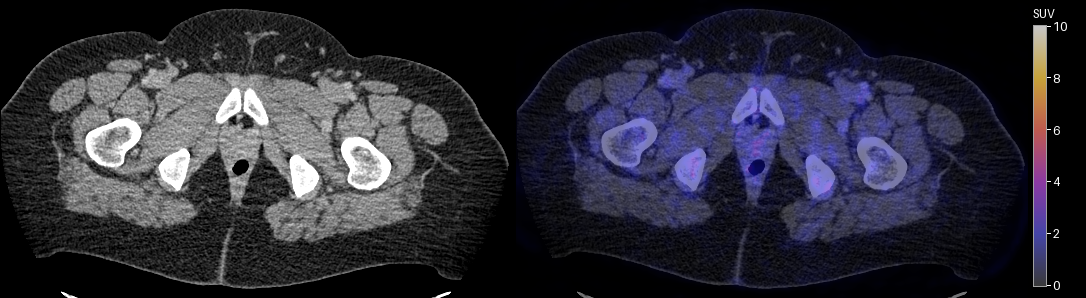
[18F]FDG PET/CT, axial view; left: CT; right: fused PET/CT.
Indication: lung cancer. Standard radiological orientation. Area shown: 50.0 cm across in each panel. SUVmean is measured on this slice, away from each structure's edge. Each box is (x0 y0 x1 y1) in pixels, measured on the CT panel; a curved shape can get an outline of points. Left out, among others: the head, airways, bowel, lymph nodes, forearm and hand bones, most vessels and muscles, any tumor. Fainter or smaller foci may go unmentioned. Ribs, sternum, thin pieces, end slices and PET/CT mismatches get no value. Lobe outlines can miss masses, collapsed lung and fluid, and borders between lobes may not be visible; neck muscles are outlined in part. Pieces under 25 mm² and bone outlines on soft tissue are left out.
Pelvis.
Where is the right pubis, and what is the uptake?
At (215 88 240 123); mean SUV 1.9.
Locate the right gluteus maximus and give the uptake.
At (66 163 193 225); mean SUV 0.6.
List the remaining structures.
Right ischium: (158 150 188 190); mean SUV 2.1
Left gluteus maximus: (269 189 411 241); mean SUV 0.7
Left femur: (341 137 390 189); mean SUV 1.2
Right iliopsoas muscle: (117 86 146 114); mean SUV 1.0
Right femur: (85 118 140 167); mean SUV 1.4
Left ischium: (290 156 318 196); mean SUV 1.9
Left pubis: (244 87 268 126); mean SUV 1.7
Left iliopsoas muscle: (348 105 371 133); mean SUV 1.1